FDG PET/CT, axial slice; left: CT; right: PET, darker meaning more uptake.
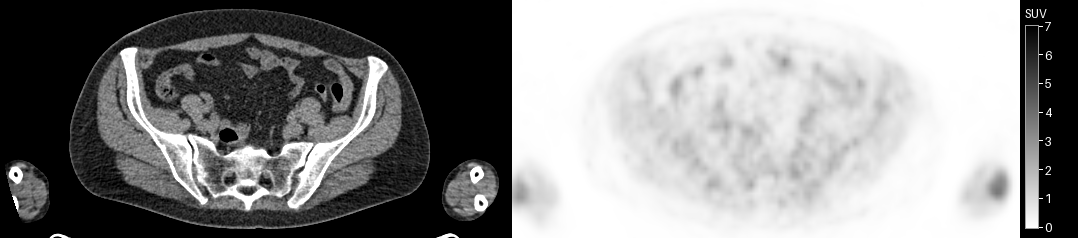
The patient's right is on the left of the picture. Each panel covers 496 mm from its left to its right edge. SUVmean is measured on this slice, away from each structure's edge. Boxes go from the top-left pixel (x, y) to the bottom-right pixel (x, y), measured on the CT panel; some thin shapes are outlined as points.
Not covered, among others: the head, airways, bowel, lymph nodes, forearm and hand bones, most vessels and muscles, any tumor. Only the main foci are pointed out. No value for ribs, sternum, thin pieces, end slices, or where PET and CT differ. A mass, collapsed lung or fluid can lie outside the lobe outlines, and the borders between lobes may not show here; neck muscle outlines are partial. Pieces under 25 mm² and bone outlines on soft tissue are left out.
The slice passes through the pelvis.
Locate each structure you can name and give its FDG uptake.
Outlined structures:
Left iliac vein: (288, 122) to (303, 135)
Right iliac vein: (195, 118) to (211, 129)
Left deep back muscles: (257, 198) to (280, 211)
Right deep back muscles: (214, 196) to (242, 209); SUVmean about 0.9
Left gluteus maximus: (315, 162) to (373, 201); SUVmean about 0.7
Right gluteus maximus: (115, 156) to (188, 200); SUVmean about 0.8
Left gluteus medius: outline (388, 87) (393, 87) (399, 98) (399, 127) (393, 141) (376, 154) (358, 158) (329, 172) (338, 155) (377, 123); SUVmean about 0.8
Right gluteus medius: outline (107, 78) (111, 79) (114, 101) (123, 120) (159, 150) (165, 166) (120, 151) (101, 137) (97, 118) (98, 90); SUVmean about 0.9
Right gluteus minimus: outline (120, 65) (125, 78) (126, 103) (140, 127) (134, 126) (121, 111) (117, 91) (117, 70)
Left iliopsoas: (297, 85) to (365, 140); SUVmean about 1.0
Right iliopsoas: (140, 87) to (205, 131); SUVmean about 1.0
Left ilium: outline (371, 56) (384, 61) (387, 69) (376, 84) (370, 121) (331, 159) (310, 197) (292, 208) (288, 201) (300, 184) (300, 173) (314, 145) (342, 138) (360, 120) (365, 107); SUVmean about 1.5
Right ilium: outline (131, 47) (136, 48) (134, 71) (140, 106) (155, 127) (187, 138) (193, 180) (203, 198) (202, 203) (174, 177) (157, 142) (132, 114) (127, 103) (126, 68) (120, 54) (124, 48); SUVmean about 1.4
Sacrum: (191, 136) to (310, 209); SUVmean about 1.3